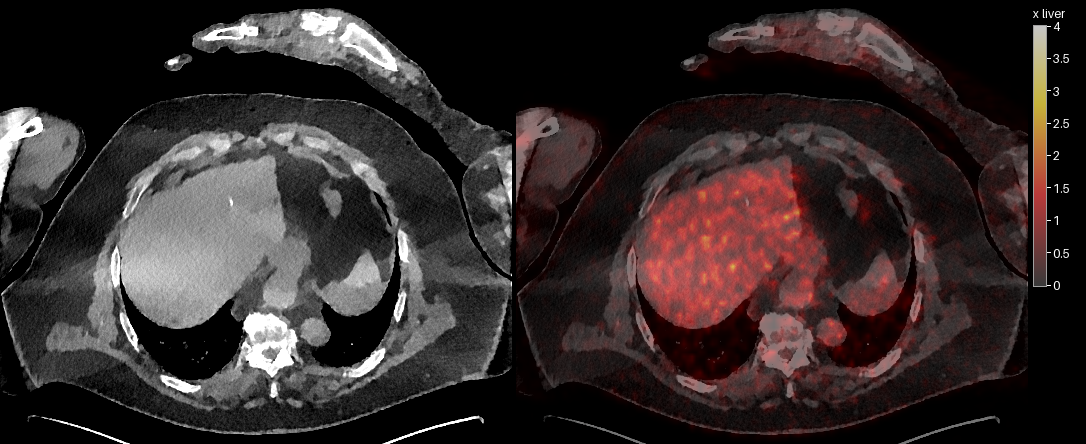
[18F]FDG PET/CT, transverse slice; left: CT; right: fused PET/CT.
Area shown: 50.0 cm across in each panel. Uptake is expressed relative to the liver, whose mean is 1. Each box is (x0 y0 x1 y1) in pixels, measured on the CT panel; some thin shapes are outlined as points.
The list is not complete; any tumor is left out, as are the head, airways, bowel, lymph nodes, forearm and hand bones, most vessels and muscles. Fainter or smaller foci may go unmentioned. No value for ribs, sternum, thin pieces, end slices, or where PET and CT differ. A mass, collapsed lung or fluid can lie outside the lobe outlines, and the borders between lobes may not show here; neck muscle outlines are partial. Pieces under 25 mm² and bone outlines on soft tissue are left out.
Level of the lung bases and upper abdomen.
Outlined structures:
Liver: (121 155 284 329); mean uptake on this slice 1.0 times the whole liver's mean
Left lower lobe: outline 398,258 400,288 389,326 377,348 346,366 332,366 315,358 313,352 323,347 332,335 322,315 322,307 342,321 354,321 375,312 390,291; mean uptake 0.3 times the liver's
Right lower lobe: (121 290 241 380); mean uptake 0.2 times the liver's
Spleen: (322 250 384 317); mean uptake 0.6 times the liver's
Stomach: (273 233 311 278); mean uptake 0.8 times the liver's; within 1 cm of its outline or inside it: peak uptake 2.0 times the liver's mean
Aorta: (299 316 329 346); mean uptake 0.8 times the liver's
Inferior vena cava: (230 273 246 288)
Left deep back muscles: (280 370 330 393); mean uptake 0.3 times the liver's
Right deep back muscles: (212 370 267 398); mean uptake 0.3 times the liver's
Vertebrae (parts of three levels): (244 315 289 360) and (249 358 291 377) and (272 385 277 397)
Right ribs: (123 184 143 218) and (112 248 119 286) and (120 313 137 350) and (240 343 249 359) and (161 376 200 392)
Left ribs: (398 230 407 261) and (394 291 405 321) and outline 378,350 384,350 384,356 367,372 359,376 343,375 359,368